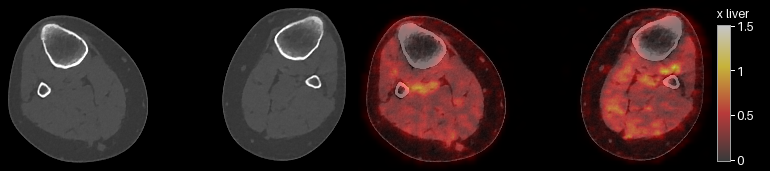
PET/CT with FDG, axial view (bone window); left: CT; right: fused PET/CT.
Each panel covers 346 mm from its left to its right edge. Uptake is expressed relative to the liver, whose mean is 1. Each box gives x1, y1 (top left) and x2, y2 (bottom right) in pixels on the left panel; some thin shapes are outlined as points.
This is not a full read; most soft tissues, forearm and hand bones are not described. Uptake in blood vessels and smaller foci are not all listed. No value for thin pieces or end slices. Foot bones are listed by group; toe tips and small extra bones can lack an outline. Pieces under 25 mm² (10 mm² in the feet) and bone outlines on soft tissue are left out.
The slice passes through the lower legs.
[{"structure": "left fibula", "location": "x1=306 y1=75 x2=321 y2=88"}, {"structure": "right fibula", "location": "x1=38 y1=81 x2=50 y2=97"}, {"structure": "left tibia", "location": "x1=274 y1=15 x2=324 y2=60", "uptake": "mean uptake 0.1 times the liver's"}, {"structure": "right tibia", "location": "x1=41 y1=23 x2=87 y2=69", "uptake": "mean uptake 0.1 times the liver's"}]
There is a focus of increased uptake in the left lower leg, next to the left fibula (peak uptake 1.2 times the liver's mean), at x1=313 y1=64 x2=320 y2=70. Focal uptake in the left lower leg, next to the left fibula, at x1=303 y1=69 x2=311 y2=73: peak uptake 1.1 times the liver's mean. Blood vessels and other physiologic uptake can look like this, as can disease.